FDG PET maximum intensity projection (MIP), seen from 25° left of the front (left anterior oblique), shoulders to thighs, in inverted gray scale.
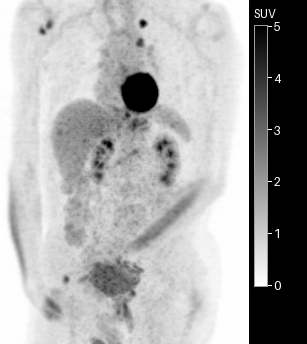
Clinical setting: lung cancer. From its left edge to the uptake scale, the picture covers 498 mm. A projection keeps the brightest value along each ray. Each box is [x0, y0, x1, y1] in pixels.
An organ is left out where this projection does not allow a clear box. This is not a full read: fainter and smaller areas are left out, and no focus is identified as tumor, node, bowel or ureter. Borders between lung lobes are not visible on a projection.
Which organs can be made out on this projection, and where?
[{"structure": "heart", "location": "[91, 64, 159, 119]", "uptake": "peak above the display maximum of SUV 5"}, {"structure": "liver", "location": "[49, 99, 141, 186]", "uptake": "around SUV 2.1 as projected"}, {"structure": "spleen", "location": "[144, 104, 193, 143]", "uptake": "around SUV 1.5 as projected"}, {"structure": "left kidney", "location": "[148, 130, 182, 189]", "uptake": "peak above the display maximum of SUV 5"}, {"structure": "right kidney", "location": "[86, 131, 117, 186]", "uptake": "peak above the display maximum of SUV 5"}, {"structure": "bladder", "location": "[87, 260, 138, 299]", "uptake": "SUV up to 3.9 here"}]
Focal uptake in the left lung field, in or next to the upper lobe of the left lung, at [139, 20, 147, 27]: peak above the display maximum of SUV 5. A focus of increased uptake lies at the level of the chest, 18 cm right of the midline, at [38, 28, 46, 35]; SUV up to 4.0 here. There is a focus of increased uptake in the chest, left of the midline (SUV up to 3.9 here), at [135, 37, 144, 47]. There is a focus of increased uptake at the level of the chest, 16 cm right of the midline (SUV up to 3.4 here), at [45, 20, 52, 29].